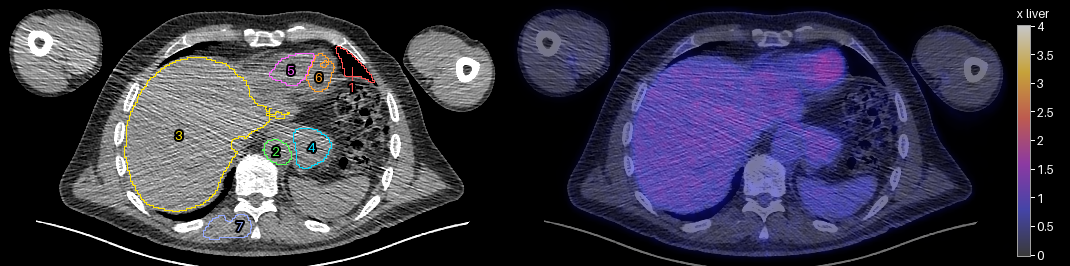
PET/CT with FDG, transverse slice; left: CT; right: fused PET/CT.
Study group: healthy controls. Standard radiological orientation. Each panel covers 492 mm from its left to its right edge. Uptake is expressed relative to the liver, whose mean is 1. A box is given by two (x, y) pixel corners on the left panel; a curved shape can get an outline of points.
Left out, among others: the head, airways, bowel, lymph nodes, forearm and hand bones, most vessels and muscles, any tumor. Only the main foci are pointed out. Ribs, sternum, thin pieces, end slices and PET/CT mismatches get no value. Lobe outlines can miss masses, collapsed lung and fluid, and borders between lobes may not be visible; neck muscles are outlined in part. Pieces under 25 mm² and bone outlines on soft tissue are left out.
Lower chest and upper abdomen.
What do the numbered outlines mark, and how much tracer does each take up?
1: left upper lobe
2: aorta, mean uptake 0.8 times the liver's
3: liver, here 1.0 times the whole liver's mean
4: stomach, mean uptake 1.0 times the liver's
5: right ventricle, mean uptake 1.0 times the liver's
6: myocardium
7: right deep back muscles, mean uptake 0.3 times the liver's
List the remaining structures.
Right lower lobe: outline (232, 168) (235, 171) (231, 187) (205, 216) (186, 222) (158, 213) (180, 214) (206, 205) (221, 190) (221, 183)
Right middle lobe: outline (212, 40) (222, 42) (222, 44) (198, 48) (189, 55) (178, 56) (161, 64) (173, 54) (188, 48) (193, 43) (211, 42)
Spleen: (289, 177)-(367, 217); mean uptake 0.8 times the liver's
Inferior vena cava: (232, 137)-(246, 150)
Left deep back muscles: (261, 214)-(308, 240); mean uptake 0.3 times the liver's
Left humerus: (456, 57)-(479, 82); mean uptake 0.1 times the liver's
Right humerus: (28, 30)-(52, 56); mean uptake 0.1 times the liver's
Sternum: (250, 32)-(279, 46)
Vertebrae (parts of two levels): (235, 158)-(277, 196) and (235, 203)-(276, 220) and (252, 229)-(259, 237); mean uptake 0.6 times the liver's
Right ribs: (166, 37)-(190, 54) and (124, 83)-(137, 109) and (115, 123)-(123, 143) and (117, 157)-(125, 174) and (128, 192)-(145, 213) and (174, 220)-(202, 231)
Left ribs: (341, 41)-(364, 63) and (388, 93)-(397, 120) and (391, 133)-(399, 157) and (383, 167)-(391, 188) and (355, 197)-(379, 219) and (306, 221)-(328, 231)